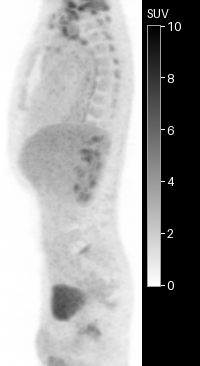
FDG PET of the trunk, maximum intensity projection, lateral view, front of the body on the left, from the shoulders to the upper thighs; darker means more uptake.
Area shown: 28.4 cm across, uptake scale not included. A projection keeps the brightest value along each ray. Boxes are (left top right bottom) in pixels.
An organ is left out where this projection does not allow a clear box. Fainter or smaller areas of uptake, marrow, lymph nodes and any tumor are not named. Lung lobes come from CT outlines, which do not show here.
Visible uptake, head to foot:
Liver: (16 122 110 206); projected value about SUV 3.2
Urinary bladder: (50 284 87 321); peak SUV 7.1 in this picture
Kidney region: (67 134 107 207); peak SUV 6.2 in this picture
An area of increased uptake lies at the level of the chest, covering (76 0 109 14); peak SUV 7.3 in this picture. There is a focus of increased uptake at the level of the lower neck (peak SUV 7.0 in this picture), at (63 0 79 21). There is a focus of increased uptake at the level of the chest (peak SUV 6.4 in this picture), at (59 19 79 41). A focus of increased uptake lies at the level of the chest, at (79 38 87 45); peak SUV 5.1 in this picture.